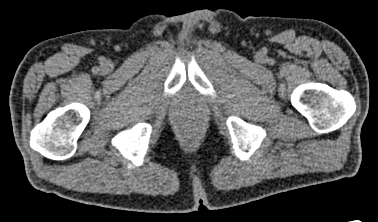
Axial CT, soft-tissue window.
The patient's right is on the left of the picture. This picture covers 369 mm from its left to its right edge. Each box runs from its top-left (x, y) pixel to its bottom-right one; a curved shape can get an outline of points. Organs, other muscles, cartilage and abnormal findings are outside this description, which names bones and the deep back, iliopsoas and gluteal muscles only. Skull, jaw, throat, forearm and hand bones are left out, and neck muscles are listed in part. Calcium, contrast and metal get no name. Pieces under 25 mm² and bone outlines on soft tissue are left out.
Pelvic level.
Anatomy:
- Left ischium: (226, 116) to (265, 160)
- Left pubis: (187, 56) to (214, 98)
- Right ischium: (112, 122) to (151, 166)
- Right body of the pubic bone: (164, 57) to (185, 95)
- Left femur: (290, 82) to (355, 132)
- Right femur: (30, 102) to (90, 159)
- Left gluteus maximus: (215, 139) to (346, 189)
- Right gluteus maximus: (41, 161) to (176, 193)
- Left iliopsoas muscle: (283, 62) to (306, 83)
- Right iliopsoas muscle: (63, 74) to (91, 98)